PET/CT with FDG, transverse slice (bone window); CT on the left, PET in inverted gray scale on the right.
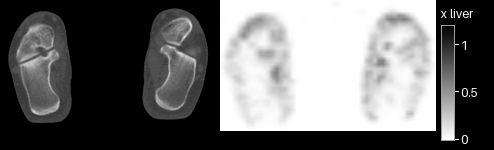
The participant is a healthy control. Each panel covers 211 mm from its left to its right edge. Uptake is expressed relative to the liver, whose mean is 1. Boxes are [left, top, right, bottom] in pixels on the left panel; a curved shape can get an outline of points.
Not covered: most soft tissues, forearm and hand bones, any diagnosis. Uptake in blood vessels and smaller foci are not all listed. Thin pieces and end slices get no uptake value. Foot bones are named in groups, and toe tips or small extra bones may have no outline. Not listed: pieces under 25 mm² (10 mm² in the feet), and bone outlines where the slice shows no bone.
Ankle or foot level.
Left tarsal bones [155, 17, 198, 110]: mean uptake 0.1 times the liver's. Right tarsal bones, [16, 23, 59, 114], mean uptake 0.1 times the liver's.